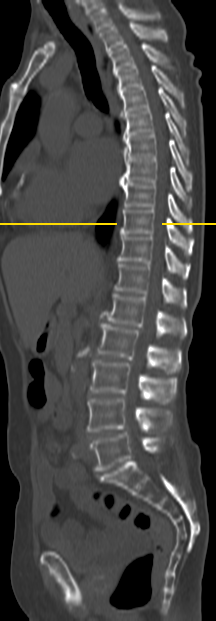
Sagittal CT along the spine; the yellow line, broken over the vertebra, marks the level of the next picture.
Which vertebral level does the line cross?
The line crosses the T10 vertebral body.
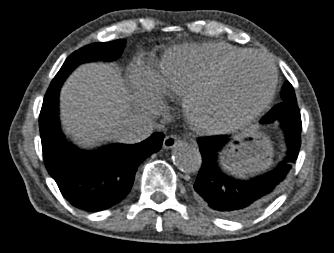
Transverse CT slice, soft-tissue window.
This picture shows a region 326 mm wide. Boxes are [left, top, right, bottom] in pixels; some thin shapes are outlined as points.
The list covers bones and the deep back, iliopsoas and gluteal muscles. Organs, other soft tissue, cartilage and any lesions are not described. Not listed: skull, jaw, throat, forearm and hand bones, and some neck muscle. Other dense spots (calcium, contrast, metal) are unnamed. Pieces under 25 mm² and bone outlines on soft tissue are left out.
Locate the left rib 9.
At [253, 196, 283, 223].
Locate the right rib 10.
At [89, 211, 111, 219].
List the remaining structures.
Left rib 6: [280, 62, 297, 87]
Part of T9: [157, 216, 162, 230]
Left paraspinal muscles: [164, 213, 211, 233]
Right rib 7: [33, 97, 42, 118]
Right paraspinal muscles: [110, 211, 154, 229]
Left rib 8: [295, 151, 303, 175]
T10: [127, 160, 188, 218]
Left rib 10: [213, 219, 239, 229]
Right rib 6: [49, 54, 65, 78]
Right rib 9: [47, 178, 74, 213]
Right rib 8: [35, 137, 42, 159]
Left rib 7: [301, 110, 308, 132]